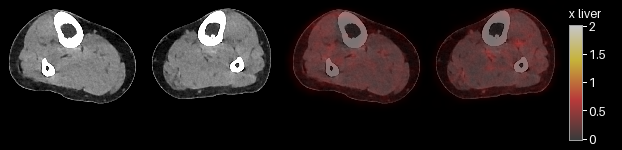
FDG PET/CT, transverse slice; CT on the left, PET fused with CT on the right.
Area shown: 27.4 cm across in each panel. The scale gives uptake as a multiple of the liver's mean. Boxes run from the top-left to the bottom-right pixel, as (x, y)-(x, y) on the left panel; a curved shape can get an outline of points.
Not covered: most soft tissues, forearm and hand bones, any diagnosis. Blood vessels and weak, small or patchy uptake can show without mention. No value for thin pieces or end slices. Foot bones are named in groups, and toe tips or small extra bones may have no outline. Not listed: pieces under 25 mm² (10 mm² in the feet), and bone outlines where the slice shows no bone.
The slice passes through the lower legs.
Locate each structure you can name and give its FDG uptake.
On this slice:
- Left fibula: (231, 56)-(244, 72)
- Right fibula: (42, 57)-(55, 76)
- Left tibia: (199, 10)-(227, 46); mean uptake 0.1 times the liver's
- Right tibia: (53, 11)-(82, 47); mean uptake 0.1 times the liver's